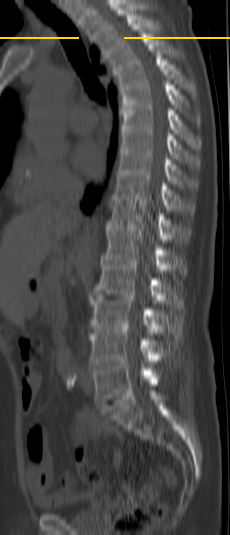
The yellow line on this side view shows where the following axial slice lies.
The line runs through the body of T4.
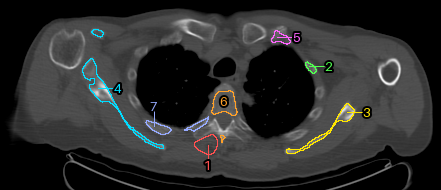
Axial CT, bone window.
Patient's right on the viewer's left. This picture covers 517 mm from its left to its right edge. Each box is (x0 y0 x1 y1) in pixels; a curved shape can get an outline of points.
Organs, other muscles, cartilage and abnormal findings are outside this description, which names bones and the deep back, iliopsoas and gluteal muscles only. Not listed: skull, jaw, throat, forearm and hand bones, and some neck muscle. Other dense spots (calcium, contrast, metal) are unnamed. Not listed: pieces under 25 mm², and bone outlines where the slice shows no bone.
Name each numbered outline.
1: right deep back muscles
2: left 2nd rib
3: left scapula
4: right scapula
5: left 1st rib
6: T4 vertebra
7: right 5th rib
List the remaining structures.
Part of T3: (222 84 230 89)
Part of T5: (194 119 247 141)
Left 3rd rib: (315 87 323 98)
Left 4th rib: (309 108 321 120)
Left 5th rib: (284 130 306 140) and (238 116 250 130)
Right 1st rib: (161 35 180 44)
Right 2nd rib: (135 48 146 56)
Right 3rd rib: (128 69 135 80)
Right 4th rib: (128 94 139 108)
Left clavicle: (242 22 266 43)
Right clavicle: (174 19 215 41)
Left humerus: (378 58 400 85)
Right humerus: (49 30 85 69)
Left deep back muscles: (225 137 245 155)